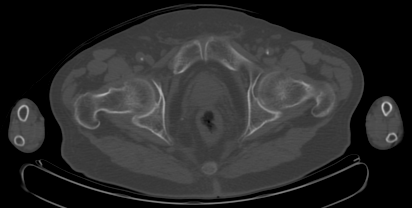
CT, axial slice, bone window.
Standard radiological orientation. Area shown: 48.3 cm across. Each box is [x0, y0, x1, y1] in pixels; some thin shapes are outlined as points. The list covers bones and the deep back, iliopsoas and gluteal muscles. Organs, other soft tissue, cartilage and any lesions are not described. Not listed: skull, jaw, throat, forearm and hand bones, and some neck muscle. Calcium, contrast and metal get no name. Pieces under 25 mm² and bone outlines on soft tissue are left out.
The slice passes through the pelvis.
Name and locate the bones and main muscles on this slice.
On this slice:
- Left acetabulum, ischium and pubis: outline 210,37 224,38 251,63 253,73 259,75 254,86 255,93 276,109 280,109 281,114 277,119 264,124 244,139 242,135 249,115 248,66 242,63 234,70 213,57 207,57 204,48
- Right acetabulum and ischium: [131, 81, 169, 142]
- Right pubis: [172, 41, 201, 73]
- Coccyx or lowest sacrum: [202, 163, 216, 174]
- Left femur: [258, 71, 333, 115]
- Right femur: [74, 78, 156, 128]
- Left gluteus maximus: [225, 125, 318, 177]
- Right gluteus maximus: [90, 136, 191, 182]
- Left iliopsoas muscle: [280, 49, 306, 75]
- Right iliopsoas muscle: [108, 58, 131, 78]